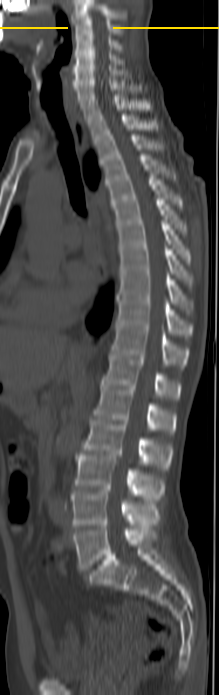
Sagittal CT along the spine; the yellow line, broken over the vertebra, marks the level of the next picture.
The slice is at C3.
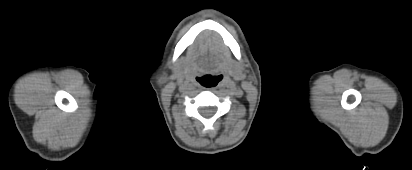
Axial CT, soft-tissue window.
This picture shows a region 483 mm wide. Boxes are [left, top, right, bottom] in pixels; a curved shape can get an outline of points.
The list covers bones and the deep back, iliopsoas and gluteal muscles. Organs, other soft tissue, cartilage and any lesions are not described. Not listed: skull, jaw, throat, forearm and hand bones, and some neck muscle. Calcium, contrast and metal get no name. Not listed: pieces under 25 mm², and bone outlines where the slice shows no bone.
| Structure | Location |
|---|---|
| C3 vertebra | [185, 91, 230, 130] |
| left humerus | [341, 89, 361, 108] |
| right humerus | [55, 90, 76, 111] |